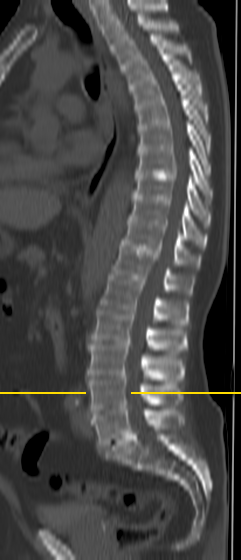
Sagittal CT along the spine; the yellow line, broken over the vertebra, marks the level of the next picture.
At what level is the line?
The line runs through the body of L4.
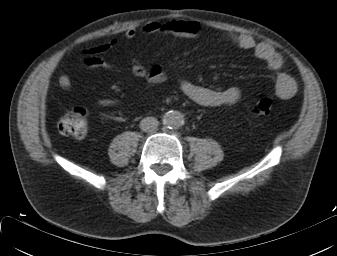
Transverse CT slice, soft-tissue window.
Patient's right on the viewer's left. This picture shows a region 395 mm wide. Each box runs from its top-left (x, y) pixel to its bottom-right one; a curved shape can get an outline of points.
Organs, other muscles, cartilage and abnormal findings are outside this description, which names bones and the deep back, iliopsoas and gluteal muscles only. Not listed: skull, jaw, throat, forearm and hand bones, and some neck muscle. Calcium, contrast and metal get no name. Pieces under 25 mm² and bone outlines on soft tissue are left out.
[{"structure": "L4 vertebra", "location": "(139, 134) to (187, 211)"}, {"structure": "left ilium", "location": "outline (277, 147) (281, 152) (276, 164) (235, 183) (216, 197) (210, 197) (208, 192) (216, 184) (253, 169)"}, {"structure": "right ilium", "location": "outline (56, 156) (102, 178) (104, 180) (102, 188) (70, 173) (56, 160)"}, {"structure": "left deep back muscles", "location": "(166, 185) to (208, 224)"}, {"structure": "right deep back muscles", "location": "(110, 182) to (155, 219)"}, {"structure": "left gluteus medius", "location": "(234, 173) to (269, 194)"}, {"structure": "left psoas", "location": "(189, 138) to (220, 170)"}, {"structure": "right psoas", "location": "(111, 132) to (139, 165)"}]